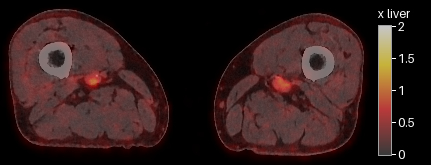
PET/CT with FDG, transverse slice; PET fused with CT.
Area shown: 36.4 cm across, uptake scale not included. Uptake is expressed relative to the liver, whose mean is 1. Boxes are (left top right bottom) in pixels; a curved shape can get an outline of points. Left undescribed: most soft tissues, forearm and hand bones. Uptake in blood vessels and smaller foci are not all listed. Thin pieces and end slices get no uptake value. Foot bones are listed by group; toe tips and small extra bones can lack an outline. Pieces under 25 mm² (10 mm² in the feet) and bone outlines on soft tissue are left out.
The slice passes through the thighs.
| Structure | Location | Uptake |
|---|---|---|
| left femur | (302 44 335 80) | mean uptake 0.1 times the liver's |
| right femur | (38 41 72 77) | mean uptake 0.1 times the liver's |